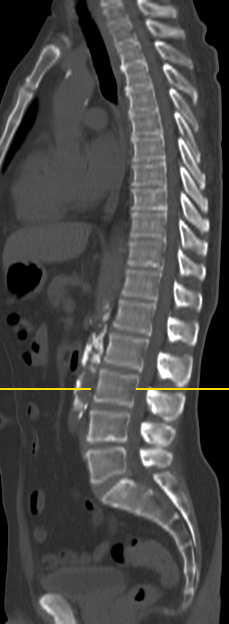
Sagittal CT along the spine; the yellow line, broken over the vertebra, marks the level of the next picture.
The line crosses the L3 vertebral body.
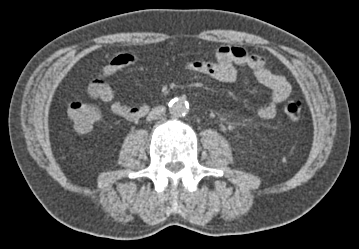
CT, axial slice, soft-tissue window.
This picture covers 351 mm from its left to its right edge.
Body composition at L3:
Subcutaneous fat: 156 cm², mean density -98 HU
Visceral fat: 202 cm², mean density -100 HU
Skeletal muscle: 122 cm², mean density 10 HU